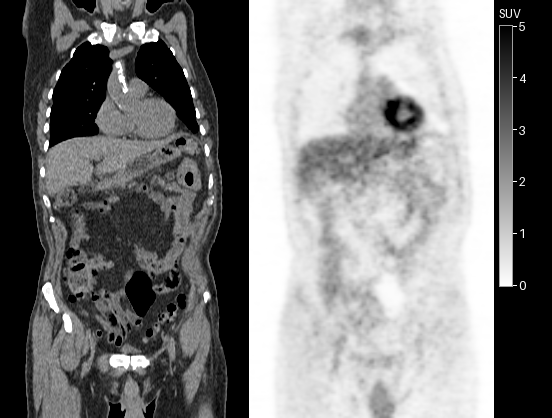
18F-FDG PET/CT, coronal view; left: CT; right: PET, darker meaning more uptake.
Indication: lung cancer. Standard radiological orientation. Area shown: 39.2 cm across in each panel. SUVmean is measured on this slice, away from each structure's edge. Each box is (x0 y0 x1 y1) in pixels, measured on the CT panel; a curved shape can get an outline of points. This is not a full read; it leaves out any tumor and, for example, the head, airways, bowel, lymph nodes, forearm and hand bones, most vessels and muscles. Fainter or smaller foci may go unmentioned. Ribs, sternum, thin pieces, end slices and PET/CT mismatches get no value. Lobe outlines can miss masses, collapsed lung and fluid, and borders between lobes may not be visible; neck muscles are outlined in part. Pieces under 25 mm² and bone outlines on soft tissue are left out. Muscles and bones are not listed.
The plane lies in the middle of the trunk.
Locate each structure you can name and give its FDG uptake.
[{"structure": "liver", "location": "(45 135 171 194)", "uptake": "SUVmean 2.5"}, {"structure": "right middle lobe", "location": "(50 101 100 143)", "uptake": "SUVmean 0.4, well below the liver"}, {"structure": "left upper lobe", "location": "(136 41 197 130)", "uptake": "SUVmean 0.3, well below the liver"}, {"structure": "right upper lobe", "location": "(52 43 110 106)", "uptake": "SUVmean 0.3, well below the liver"}, {"structure": "pancreas", "location": "(116 180 125 188)"}, {"structure": "stomach", "location": "outline 166,142 178,148 180,152 178,156 156,164 129,179 111,183 116,172 120,171 131,159 144,154 152,154 158,146", "uptake": "SUVmean 1.6, below the liver"}, {"structure": "myocardium", "location": "outline 142,97 163,97 173,107 175,123 173,130 169,134 165,136 141,136 137,134 130,117 131,114 135,116 138,123 146,131 151,131 152,133 161,133 170,125 170,112 167,107 161,102 141,104 139,101", "uptake": "SUVmean 2.9, above the liver"}, {"structure": "right atrium", "location": "(95 96 125 134)", "uptake": "SUVmean 1.7, below the liver"}, {"structure": "left ventricle", "location": "(131 103 169 132)", "uptake": "SUVmean 4.0, above the liver"}, {"structure": "right ventricle", "location": "(123 114 136 136)"}, {"structure": "aorta", "location": "(107 62 133 111)", "uptake": "SUVmean 1.7, below the liver"}, {"structure": "left external iliac or femoral artery", "location": "(170 336 174 359)"}, {"structure": "right external iliac or femoral artery", "location": "(86 328 89 336)"}, {"structure": "right femoral artery", "location": "(82 364 85 370)"}, {"structure": "left external iliac or femoral vein", "location": "(168 347 171 359)"}, {"structure": "right external iliac or femoral vein", "location": "(89 337 94 363)"}, {"structure": "portal and splenic vein", "location": "(95 157 100 160)"}, {"structure": "main pulmonary artery", "location": "(128 79 146 96)", "uptake": "SUVmean 1.8, below the liver"}]